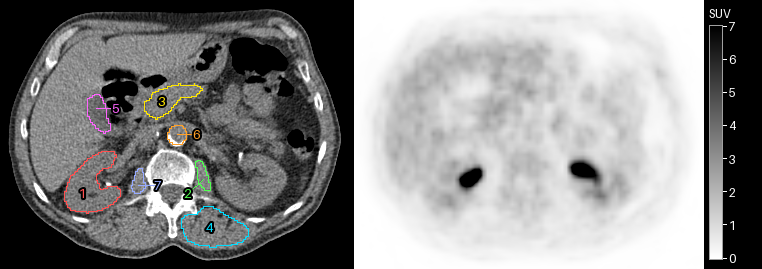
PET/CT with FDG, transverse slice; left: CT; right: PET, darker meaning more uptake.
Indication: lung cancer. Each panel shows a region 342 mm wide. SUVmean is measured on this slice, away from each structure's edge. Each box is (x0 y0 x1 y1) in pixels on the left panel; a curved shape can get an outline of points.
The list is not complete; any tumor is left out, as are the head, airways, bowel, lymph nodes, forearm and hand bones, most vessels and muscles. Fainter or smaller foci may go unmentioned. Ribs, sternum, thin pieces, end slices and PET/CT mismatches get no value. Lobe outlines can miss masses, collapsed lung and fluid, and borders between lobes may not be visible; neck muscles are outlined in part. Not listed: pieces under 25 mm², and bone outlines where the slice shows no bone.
Abdomen.
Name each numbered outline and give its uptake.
1: right kidney, SUVmean 1.9, similar to the liver
2: left psoas
3: pancreas, SUVmean 1.9, similar to the liver
4: left deep back muscles, SUVmean 0.6
5: gallbladder, SUVmean 1.1, below the liver
6: aorta, SUVmean 1.5, below the liver
7: right psoas, SUVmean 0.7
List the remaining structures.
Left kidney: (215 154 287 210); SUVmean 2.0, similar to the liver
Liver: outline 166,34 203,34 205,39 179,65 163,73 141,76 125,68 107,68 102,75 103,85 99,93 86,98 86,116 102,134 102,140 97,150 81,160 56,190 47,190 38,179 30,156 30,118 44,83 63,55 89,35 99,35 106,41 121,35; SUVmean 1.8
Stomach: (143 40 228 88); SUVmean 1.2, below the liver
Inferior vena cava: (135 125 157 142)
Right deep back muscles: (92 209 165 247); SUVmean 0.7
Vertebrae (parts of two levels): (144 150 197 215) and (127 197 140 204) and outline 159,200 172,211 181,200 186,203 187,210 175,217 175,236 172,238 168,236 167,217 164,213 155,212; SUVmean 1.7
Right ribs: (46 58 56 67) and (30 77 39 94) and (21 118 26 136) and (34 182 46 201) and (74 217 86 221)
Left ribs: (298 61 308 80) and (314 92 322 108) and (318 141 325 160) and (284 202 302 213) and (249 218 265 221)
Increased uptake in or close to the left kidney lies at (215 160 246 183); peak above SUV 7, the top of the scale. On PET there is increased uptake at (104 167 128 190), in or next to the right kidney (peak above SUV 7, the top of the scale).